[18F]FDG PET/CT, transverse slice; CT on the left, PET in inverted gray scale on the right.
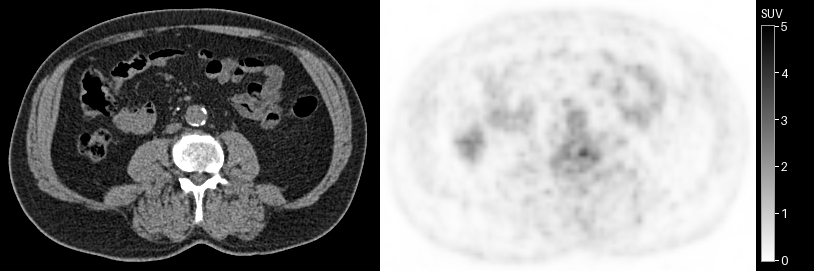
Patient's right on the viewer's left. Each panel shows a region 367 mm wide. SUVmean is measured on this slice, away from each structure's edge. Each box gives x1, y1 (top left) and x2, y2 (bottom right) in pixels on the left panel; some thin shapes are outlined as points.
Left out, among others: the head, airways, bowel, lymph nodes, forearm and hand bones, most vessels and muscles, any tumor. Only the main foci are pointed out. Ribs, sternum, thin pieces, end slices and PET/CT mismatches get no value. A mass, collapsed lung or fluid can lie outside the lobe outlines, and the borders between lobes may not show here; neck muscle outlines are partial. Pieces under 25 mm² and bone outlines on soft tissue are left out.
Abdomen.
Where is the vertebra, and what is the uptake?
At x1=173 y1=135 x2=223 y2=171 and outline 215,176 224,179 226,183 218,181 214,188 207,186 203,190 201,218 196,220 195,195 191,189 182,188 179,179 187,179 193,186 198,187; SUVmean about 1.9.
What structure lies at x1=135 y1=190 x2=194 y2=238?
Right deep back muscles, SUVmean about 0.5.
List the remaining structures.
Aorta: x1=185 y1=105 x2=206 y2=126; SUVmean about 1.7
Left deep back muscles: x1=205 y1=190 x2=261 y2=235; SUVmean about 0.5
Right psoas: x1=132 y1=139 x2=169 y2=180; SUVmean about 0.7
Inferior vena cava: x1=167 y1=122 x2=181 y2=132
Left psoas: x1=224 y1=132 x2=257 y2=180; SUVmean about 0.7